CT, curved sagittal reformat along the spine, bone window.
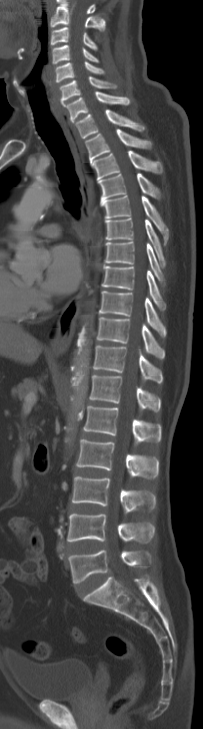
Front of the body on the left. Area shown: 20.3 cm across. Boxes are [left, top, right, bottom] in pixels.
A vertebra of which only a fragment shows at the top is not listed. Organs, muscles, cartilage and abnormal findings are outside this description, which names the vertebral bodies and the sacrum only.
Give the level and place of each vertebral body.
[{"structure": "C2", "location": "[51, 7, 69, 27] (body and dens)"}, {"structure": "C3", "location": "[51, 28, 68, 42]"}, {"structure": "C4", "location": "[53, 46, 69, 61]"}, {"structure": "C5", "location": "[56, 64, 72, 79]"}, {"structure": "C6", "location": "[61, 83, 77, 97]"}, {"structure": "C7", "location": "[68, 100, 85, 115]"}, {"structure": "T1", "location": "[77, 116, 96, 136]"}, {"structure": "T2", "location": "[87, 136, 107, 157]"}, {"structure": "T3", "location": "[94, 156, 117, 175]"}, {"structure": "T4", "location": "[101, 176, 125, 197]"}, {"structure": "T5", "location": "[104, 197, 130, 217]"}, {"structure": "T6", "location": "[106, 220, 133, 238]"}, {"structure": "T7", "location": "[106, 242, 134, 262]"}, {"structure": "T8", "location": "[104, 267, 134, 288]"}, {"structure": "T9", "location": "[101, 292, 133, 315]"}, {"structure": "T10", "location": "[99, 319, 130, 342]"}, {"structure": "T11", "location": "[95, 347, 125, 371]"}, {"structure": "T12", "location": "[92, 376, 120, 402]"}, {"structure": "L1", "location": "[85, 407, 117, 433]"}, {"structure": "L2", "location": "[78, 440, 113, 468]"}, {"structure": "L3", "location": "[73, 477, 108, 505]"}, {"structure": "L4", "location": "[69, 514, 105, 540]"}, {"structure": "L5", "location": "[70, 552, 107, 582]"}, {"structure": "sacrum and coccyx", "location": "[82, 577, 175, 718]"}]